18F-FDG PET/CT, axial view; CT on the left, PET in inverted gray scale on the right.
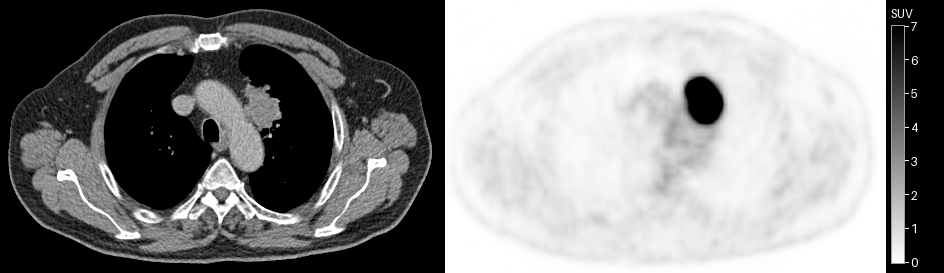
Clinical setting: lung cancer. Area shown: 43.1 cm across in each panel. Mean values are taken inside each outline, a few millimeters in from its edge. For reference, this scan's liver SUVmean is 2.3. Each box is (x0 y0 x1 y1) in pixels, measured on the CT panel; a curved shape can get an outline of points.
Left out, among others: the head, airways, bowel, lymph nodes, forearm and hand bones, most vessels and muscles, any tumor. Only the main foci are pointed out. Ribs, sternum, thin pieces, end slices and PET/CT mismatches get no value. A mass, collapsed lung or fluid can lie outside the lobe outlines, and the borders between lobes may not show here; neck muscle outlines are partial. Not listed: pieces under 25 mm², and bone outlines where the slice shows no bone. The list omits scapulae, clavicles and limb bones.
Thoracic level.
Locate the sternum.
At (195 34 224 51).
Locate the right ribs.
At (100 164 119 197) and (174 185 203 217) and (134 210 161 223).
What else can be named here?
Left lower lobe: (251 171 322 210); SUVmean about 0.3, well below the liver
Left ribs: (333 105 342 150) and outline 337,167 339,167 339,175 332,192 319,206 316,206 322,197 326,182 and outline 240,184 244,192 260,206 276,213 288,214 296,220 292,223 279,223 259,217 238,194
Left upper lobe: (242 45 332 181); SUVmean about 0.4, well below the liver
Vertebrae (parts of two levels): (203 159 239 189) and (202 193 216 203) and (226 193 253 218) and (206 202 233 221) and (189 205 204 218); SUVmean about 1.7
Right upper lobe: (105 54 210 209); SUVmean about 0.3, well below the liver
Left deep back muscles: (226 210 259 233); SUVmean about 0.6
Right deep back muscles: (183 210 216 235); SUVmean about 0.7
Aorta: (196 81 264 170); SUVmean about 1.6, below the liver
There is a focus of increased uptake in the chest, left of the midline, next to the left upper lobe and the aorta (peak over SUV 7, where the scale ends), at (238 75 279 127).